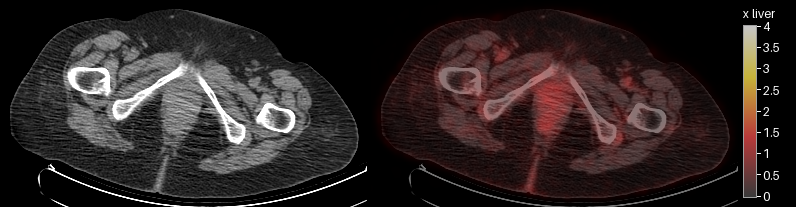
[18F]FDG PET/CT, axial slice; CT on the left, PET fused with CT on the right.
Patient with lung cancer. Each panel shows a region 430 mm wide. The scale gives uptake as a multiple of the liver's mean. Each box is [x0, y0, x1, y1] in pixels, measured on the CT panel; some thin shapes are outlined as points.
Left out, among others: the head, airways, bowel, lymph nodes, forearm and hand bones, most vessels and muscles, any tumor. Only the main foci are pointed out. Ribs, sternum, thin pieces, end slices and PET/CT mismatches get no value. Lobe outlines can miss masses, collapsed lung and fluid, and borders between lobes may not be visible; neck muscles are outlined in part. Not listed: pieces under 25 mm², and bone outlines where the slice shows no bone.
The slice passes through the pelvis.
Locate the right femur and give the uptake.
At [68, 67, 110, 95]; about 0.3 x liver.
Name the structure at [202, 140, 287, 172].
Left gluteus maximus, about 0.3 x liver.
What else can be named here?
Left ischiopubic ramus and ischium: outline 196,73 213,92 224,112 244,127 244,136 240,142 229,140 211,100 195,78; about 0.4 x liver
Left femur: [257, 103, 294, 132]; about 0.2 x liver
Right iliopsoas muscle: [105, 59, 117, 72]
Right gluteus maximus: [67, 101, 130, 149]; about 0.4 x liver
Left iliopsoas muscle: [261, 94, 272, 104]
Right ischium and pubis: outline 180,66 183,68 182,73 157,87 126,117 117,119 113,115 112,108 117,100 133,97; about 0.4 x liver